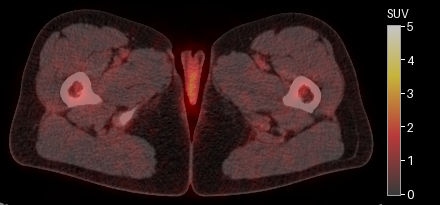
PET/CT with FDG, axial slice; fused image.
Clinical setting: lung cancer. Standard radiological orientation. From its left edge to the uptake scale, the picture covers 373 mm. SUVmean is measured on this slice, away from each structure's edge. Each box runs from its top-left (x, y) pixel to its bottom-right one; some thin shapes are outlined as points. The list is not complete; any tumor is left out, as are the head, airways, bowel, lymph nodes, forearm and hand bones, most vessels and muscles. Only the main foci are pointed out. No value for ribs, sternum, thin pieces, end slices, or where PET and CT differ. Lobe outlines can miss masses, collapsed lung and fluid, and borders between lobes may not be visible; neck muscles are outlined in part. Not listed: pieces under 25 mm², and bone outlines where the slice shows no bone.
Level of the upper thighs, below the pelvic bones.
| Structure | Location | Uptake |
|---|---|---|
| left gluteus maximus | (227, 122) to (338, 178) | SUVmean about 0.4 |
| right gluteus maximus | (42, 117) to (153, 175) | SUVmean about 0.4 |
| right ischium | (122, 111) to (131, 123) | - |
| left femur | (284, 76) to (320, 111) | SUVmean about 1.0 |
| right femur | (60, 72) to (99, 106) | SUVmean about 1.1 |